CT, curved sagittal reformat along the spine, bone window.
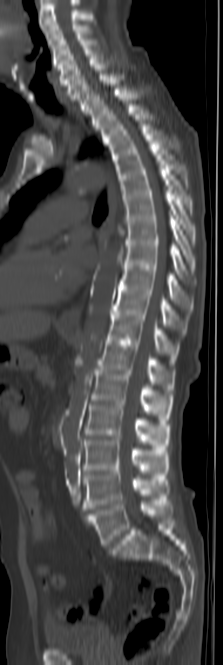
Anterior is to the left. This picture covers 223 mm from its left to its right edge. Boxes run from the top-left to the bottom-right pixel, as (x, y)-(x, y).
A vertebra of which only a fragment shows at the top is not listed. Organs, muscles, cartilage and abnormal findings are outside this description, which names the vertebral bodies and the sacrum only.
Vertebral bodies, top to bottom:
C2: (40, 5)-(57, 29) (with the dens)
C3: (46, 25)-(62, 41)
C4: (53, 43)-(68, 60)
C5: (60, 59)-(75, 74)
C6: (67, 73)-(84, 89)
C7: (74, 88)-(93, 101)
T1: (87, 99)-(107, 121)
T2: (100, 115)-(120, 136)
T3: (109, 135)-(132, 155)
T4: (116, 155)-(142, 176)
T5: (121, 175)-(149, 195)
T6: (126, 195)-(154, 219)
T7: (128, 220)-(157, 244)
T8: (127, 245)-(156, 264)
T9: (121, 270)-(154, 289)
T10: (116, 290)-(148, 314)
T11: (109, 315)-(142, 344)
T12: (101, 345)-(134, 370)
L1: (93, 375)-(127, 404)
L2: (88, 405)-(121, 434)
L3: (86, 440)-(119, 469)
L4: (86, 474)-(121, 504)
L5: (94, 508)-(129, 541)
Sacrum and coccyx: (111, 525)-(195, 654)